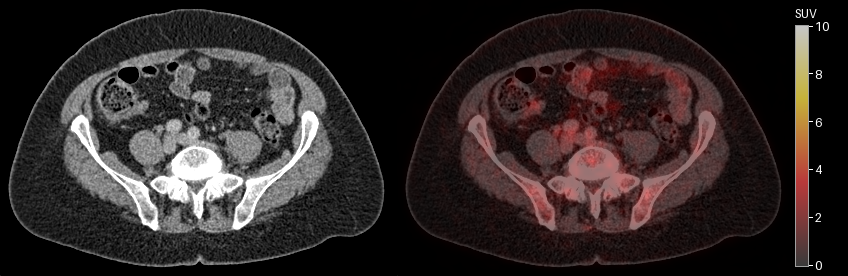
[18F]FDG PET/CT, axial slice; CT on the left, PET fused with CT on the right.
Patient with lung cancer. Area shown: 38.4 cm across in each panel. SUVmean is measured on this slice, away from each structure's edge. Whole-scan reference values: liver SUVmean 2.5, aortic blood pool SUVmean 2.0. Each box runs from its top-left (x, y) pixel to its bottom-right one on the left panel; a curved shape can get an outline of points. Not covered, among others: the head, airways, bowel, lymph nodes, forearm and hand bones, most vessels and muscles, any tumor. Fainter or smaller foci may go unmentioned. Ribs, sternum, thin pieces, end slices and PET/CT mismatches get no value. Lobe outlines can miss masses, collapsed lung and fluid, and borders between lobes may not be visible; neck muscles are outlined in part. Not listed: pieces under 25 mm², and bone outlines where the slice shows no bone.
The slice passes through the pelvis.
[{"structure": "left common iliac artery", "location": "(188, 126) to (200, 138)"}, {"structure": "right iliac artery", "location": "(166, 119) to (180, 133)"}, {"structure": "left common iliac vein", "location": "(178, 133) to (217, 148)"}, {"structure": "right common iliac vein", "location": "(163, 137) to (176, 153)"}, {"structure": "left deep back muscles", "location": "(203, 203) to (228, 232)", "uptake": "SUVmean 0.8"}, {"structure": "right deep back muscles", "location": "(161, 202) to (193, 232)", "uptake": "SUVmean 0.6"}, {"structure": "right gluteus maximus", "location": "(121, 214) to (134, 222)"}, {"structure": "left gluteus medius", "location": "outline (318, 131) (325, 134) (330, 146) (330, 156) (322, 175) (305, 192) (284, 205) (261, 212) (258, 205) (264, 194) (308, 153)", "uptake": "SUVmean 0.7"}, {"structure": "right gluteus medius", "location": "outline (67, 137) (73, 137) (91, 161) (133, 199) (134, 209) (91, 192) (71, 175) (63, 156)", "uptake": "SUVmean 0.8"}, {"structure": "left psoas", "location": "(226, 131) to (259, 161)", "uptake": "SUVmean 0.8"}, {"structure": "left iliacus", "location": "outline (298, 125) (300, 141) (293, 155) (271, 172) (255, 175) (255, 169) (270, 162) (292, 144)", "uptake": "SUVmean 0.8"}, {"structure": "right psoas", "location": "(131, 131) to (160, 165)", "uptake": "SUVmean 0.8"}, {"structure": "right iliacus", "location": "outline (106, 151) (114, 154) (121, 162) (130, 166) (137, 176) (120, 172) (107, 164) (101, 156) (101, 153)"}, {"structure": "left ilium", "location": "outline (305, 110) (314, 112) (318, 121) (310, 146) (294, 166) (263, 191) (251, 220) (235, 229) (235, 210) (244, 198) (247, 182) (277, 173) (296, 154) (302, 140) (302, 113)", "uptake": "SUVmean 1.6"}, {"structure": "right ilium", "location": "outline (78, 115) (85, 116) (88, 121) (89, 138) (100, 158) (119, 175) (141, 182) (146, 188) (149, 201) (157, 210) (157, 229) (142, 223) (129, 191) (99, 166) (72, 131) (72, 121)", "uptake": "SUVmean 1.7"}, {"structure": "sacrum", "location": "(150, 170) to (243, 210)", "uptake": "SUVmean 1.6"}, {"structure": "vertebra", "location": "(172, 147) to (220, 175) and (207, 191) to (217, 200) and (175, 193) to (186, 201)", "uptake": "SUVmean 1.9"}]